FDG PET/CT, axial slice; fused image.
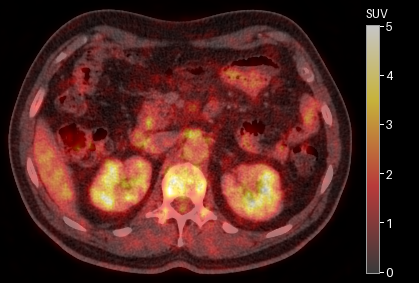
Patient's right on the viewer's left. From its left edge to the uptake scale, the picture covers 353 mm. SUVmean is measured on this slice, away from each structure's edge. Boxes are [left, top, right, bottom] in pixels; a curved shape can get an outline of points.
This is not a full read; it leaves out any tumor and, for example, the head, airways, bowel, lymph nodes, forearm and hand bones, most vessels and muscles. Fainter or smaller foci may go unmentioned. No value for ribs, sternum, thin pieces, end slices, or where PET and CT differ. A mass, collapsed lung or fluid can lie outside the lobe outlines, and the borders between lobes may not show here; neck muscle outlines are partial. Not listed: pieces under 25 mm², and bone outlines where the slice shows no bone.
Abdomen.
On this slice:
Left kidney: [221, 164, 282, 220]; SUVmean 2.9
Right kidney: [90, 157, 151, 211]; SUVmean 3.0
Liver: [33, 118, 79, 219]; SUVmean 2.1
Pancreas: [137, 100, 169, 129]; SUVmean 1.8
Aorta: [183, 137, 208, 162]; SUVmean 2.2
Inferior vena cava: [144, 132, 174, 152]; SUVmean 1.6
Left deep back muscles: [186, 223, 249, 256]; SUVmean 1.2
Right deep back muscles: [112, 221, 176, 253]; SUVmean 1.1
Right psoas: [150, 186, 157, 202]
Vertebra: outline 178,163 193,164 202,172 206,183 202,206 216,217 202,225 189,217 184,220 180,232 182,245 178,245 180,229 176,217 167,217 160,222 157,216 146,216 163,205 161,183 167,170; SUVmean 2.4 outside the foci
Right ribs: [30, 87, 45, 116] and [27, 158, 37, 185] and [64, 217, 85, 229] and [114, 227, 129, 236]
Left ribs: [321, 104, 331, 123] and [321, 166, 331, 191] and [267, 224, 291, 236] and [224, 224, 237, 233]
Increased uptake in or close to the left kidney lies at [248, 174, 269, 207]; peak above SUV 5, the top of the scale. On PET there is increased uptake at [101, 194, 112, 204] and [110, 166, 113, 176], in or next to the right kidney (highest among them: peak SUV 4.8 in this picture).
There is a focus of increased uptake in the spine (peak above SUV 5, the top of the scale), at [167, 176, 182, 194]. A focus of increased uptake lies in the spine, at [198, 184, 202, 190]; peak SUV 4.3 in this picture.